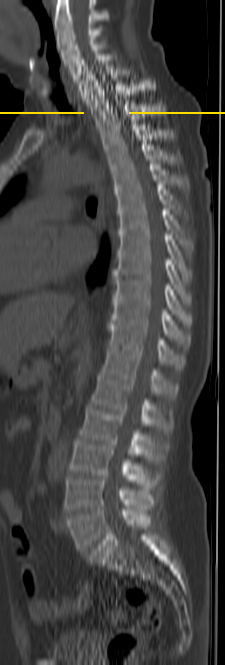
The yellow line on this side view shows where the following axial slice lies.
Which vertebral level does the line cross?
The line crosses the T1 vertebral body.
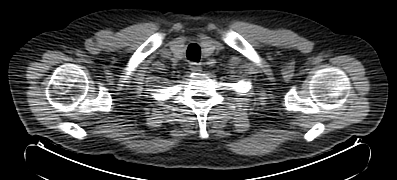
Axial CT, soft-tissue window.
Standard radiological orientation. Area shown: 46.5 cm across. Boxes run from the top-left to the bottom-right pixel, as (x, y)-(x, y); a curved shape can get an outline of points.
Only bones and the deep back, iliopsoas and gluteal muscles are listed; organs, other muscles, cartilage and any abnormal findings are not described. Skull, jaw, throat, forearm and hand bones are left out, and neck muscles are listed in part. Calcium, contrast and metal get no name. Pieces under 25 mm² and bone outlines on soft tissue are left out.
Anatomy:
- Part of C7: (190, 73)-(197, 77)
- T1 vertebra: outline (194, 79) (210, 79) (215, 92) (222, 98) (206, 113) (206, 137) (200, 136) (196, 113) (183, 102) (173, 101) (173, 96) (182, 93)
- Left 1st rib: (214, 80)-(249, 93)
- Right 1st rib: (153, 85)-(181, 99)
- Left clavicle: outline (232, 32) (242, 37) (252, 47) (259, 56) (261, 65) (254, 63) (226, 41) (227, 35)
- Right clavicle: outline (154, 35) (160, 37) (159, 44) (125, 78) (125, 70) (133, 54)
- Left humerus: (309, 67)-(349, 111)
- Right humerus: (45, 64)-(88, 111)
- Left scapula: (285, 87)-(320, 113) and (305, 123)-(325, 139)
- Right scapula: (77, 86)-(111, 111) and (58, 122)-(84, 137)
- Left deep back muscles: (208, 106)-(230, 132)
- Right deep back muscles: (171, 107)-(195, 132)